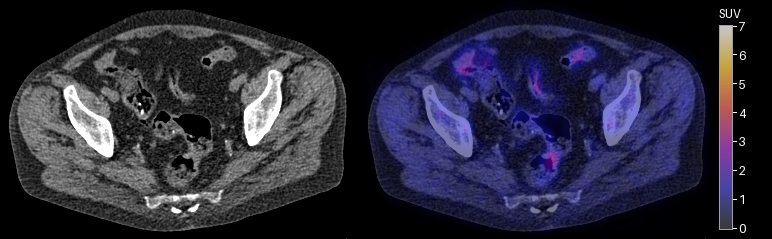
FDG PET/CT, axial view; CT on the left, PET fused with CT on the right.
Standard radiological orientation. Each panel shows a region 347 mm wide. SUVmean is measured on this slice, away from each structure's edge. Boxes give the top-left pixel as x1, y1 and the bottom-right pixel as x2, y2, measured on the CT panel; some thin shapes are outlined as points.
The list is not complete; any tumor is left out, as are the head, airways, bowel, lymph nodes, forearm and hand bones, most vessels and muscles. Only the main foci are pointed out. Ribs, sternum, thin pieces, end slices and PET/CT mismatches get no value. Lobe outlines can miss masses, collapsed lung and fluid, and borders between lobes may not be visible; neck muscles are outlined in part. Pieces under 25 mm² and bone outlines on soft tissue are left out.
Pelvic level.
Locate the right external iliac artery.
At x1=101 y1=87 x2=108 y2=94.
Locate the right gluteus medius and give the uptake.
At x1=20 y1=101 x2=71 y2=160 and x1=81 y1=161 x2=91 y2=168; SUVmean 1.0.
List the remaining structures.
Right gluteus minimus: outline 46,92 57,99 63,117 82,136 90,151 75,146 49,125 40,100; SUVmean 0.9
Left external iliac artery: x1=238 y1=73 x2=247 y2=82
Right ilium: x1=64 y1=87 x2=113 y2=157; SUVmean 1.2
Left external iliac vein: x1=229 y1=76 x2=240 y2=91
Left iliopsoas: outline 280,56 288,56 287,66 271,69 261,92 251,102 243,102 240,97 243,83; SUVmean 1.0
Left ilium: x1=245 y1=70 x2=282 y2=145; SUVmean 1.3
Left gluteus medius: outline 315,72 324,72 330,81 331,106 325,122 321,128 284,148 272,148 280,133 314,108 315,92 309,81; SUVmean 1.0
Right gluteus maximus: x1=40 y1=156 x2=144 y2=212; SUVmean 0.8
Sacrum: x1=145 y1=190 x2=222 y2=217; SUVmean 0.6
Right external iliac vein: x1=108 y1=90 x2=119 y2=102
Left gluteus minimus: outline 303,70 311,75 307,100 281,131 271,135 288,102 289,78; SUVmean 0.8
Left gluteus maximus: outline 317,130 322,133 321,157 311,171 237,205 225,202 226,193 232,187 259,172; SUVmean 0.7
Right iliopsoas: outline 57,76 73,79 104,96 107,114 97,114 89,108 71,86 57,85 54,80; SUVmean 1.0